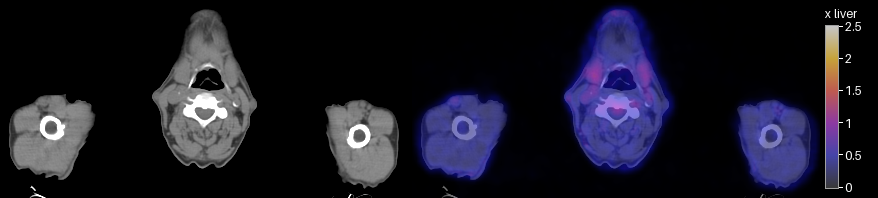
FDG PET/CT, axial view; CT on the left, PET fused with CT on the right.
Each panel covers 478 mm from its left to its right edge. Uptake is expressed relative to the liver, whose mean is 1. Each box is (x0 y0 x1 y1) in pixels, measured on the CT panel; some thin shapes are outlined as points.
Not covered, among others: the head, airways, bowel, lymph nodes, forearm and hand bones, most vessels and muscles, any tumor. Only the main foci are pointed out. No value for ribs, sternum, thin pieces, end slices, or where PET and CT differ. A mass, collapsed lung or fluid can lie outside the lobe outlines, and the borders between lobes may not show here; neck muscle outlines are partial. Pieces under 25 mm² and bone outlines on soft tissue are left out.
Level of the middle cervical spine.
[{"structure": "left humerus", "location": "(347 124 369 148)", "uptake": "mean uptake 0.3 times the liver's"}, {"structure": "right humerus", "location": "(40 116 63 140)", "uptake": "mean uptake 0.4 times the liver's"}, {"structure": "cervical vertebra", "location": "(184 94 226 126)"}]